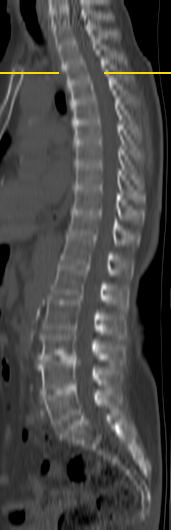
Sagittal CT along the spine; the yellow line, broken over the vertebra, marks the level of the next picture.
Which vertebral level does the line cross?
The line crosses the T4 vertebral body.
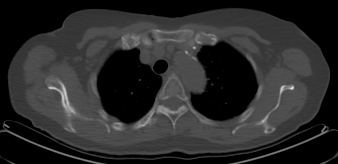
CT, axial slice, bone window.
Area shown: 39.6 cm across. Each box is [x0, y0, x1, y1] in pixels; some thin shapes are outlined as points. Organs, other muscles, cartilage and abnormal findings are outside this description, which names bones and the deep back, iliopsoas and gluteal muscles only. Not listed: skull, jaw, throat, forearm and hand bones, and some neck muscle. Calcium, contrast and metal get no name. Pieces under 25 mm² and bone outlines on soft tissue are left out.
The T4 vertebra is at [160, 76, 185, 100] and outline 184,106 187,110 175,120 174,125 165,114 158,111 159,109 163,110 166,108 175,111. Part of T5 at [149, 118, 156, 124] and [159, 106, 165, 109]. Left rib 2 at [248, 56, 256, 70]. Left rib 3: [256, 86, 261, 98]. Left rib 4 at [240, 108, 252, 121]. Left rib 5 at [188, 104, 213, 124]. Right rib 1: [118, 38, 131, 49]. Right rib 2: [92, 77, 97, 94]. Right rib 3: [99, 110, 106, 119]. Right rib 4 at [113, 123, 123, 129]. Right rib 5: [134, 100, 158, 128]. Sternum at [150, 29, 189, 42]. The left clavicle is at [188, 42, 194, 47]. The right clavicle is at [141, 34, 152, 45]. Left scapula at outline 284,84 291,84 293,88 281,93 277,107 267,119 267,122 274,128 273,130 265,132 262,125 257,124 252,127 252,124 247,124 239,127 235,132 233,131 242,123 255,122 263,118 276,105 280,87. The right scapula is at outline 50,76 56,76 62,81 70,101 82,115 105,119 109,130 99,120 75,117 70,120 74,131 66,129 61,95 46,84. The left paraspinal muscles are at [177, 115, 201, 133]. Right paraspinal muscles at [146, 116, 170, 134].